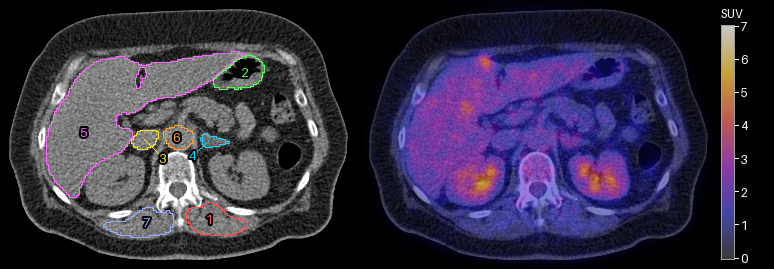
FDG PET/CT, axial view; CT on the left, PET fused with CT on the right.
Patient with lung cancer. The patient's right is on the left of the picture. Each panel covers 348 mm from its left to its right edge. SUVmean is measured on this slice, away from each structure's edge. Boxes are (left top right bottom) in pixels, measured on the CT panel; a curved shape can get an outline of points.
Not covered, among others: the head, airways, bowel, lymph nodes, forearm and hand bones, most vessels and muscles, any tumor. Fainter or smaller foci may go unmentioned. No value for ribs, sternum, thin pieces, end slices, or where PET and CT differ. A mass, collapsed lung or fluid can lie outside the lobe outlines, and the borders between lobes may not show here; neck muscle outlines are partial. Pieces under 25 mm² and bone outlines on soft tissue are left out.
Abdominal level.
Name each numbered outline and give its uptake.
1: left paraspinal muscles, mean SUV 1.3
2: stomach with its contents, mean SUV 1.4
3: IVC, mean SUV 1.6
4: left adrenal
5: liver, mean SUV 2.3 outside the focus
6: aorta, mean SUV 1.9
7: right paraspinal muscles, mean SUV 1.1
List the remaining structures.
Left kidney: (208 150 269 200); mean SUV 3.0
Right kidney: (85 155 144 204); mean SUV 3.1
Pancreas: (182 96 233 130); mean SUV 1.5
Portal or splenic vein: (145 110 172 124) and (203 118 213 126)
Vertebra: (156 151 201 211); mean SUV 2.3
Right ribs: (53 87 64 101) and (39 127 44 147) and (54 185 68 201) and (110 210 129 217)
Left ribs: (296 90 306 104) and (308 121 316 135) and (299 171 309 189) and (228 207 255 214)
On PET there is increased uptake at (220 166 229 175), (231 174 240 190) and (246 174 254 185), in or next to the left kidney (brightest of these: SUV up to 5.3 here). Increased uptake in or close to the right kidney lies at (114 167 134 191); SUV up to 5.8 here.
Focal uptake in the liver, at (122 59 128 65): SUV up to 4.5 here.